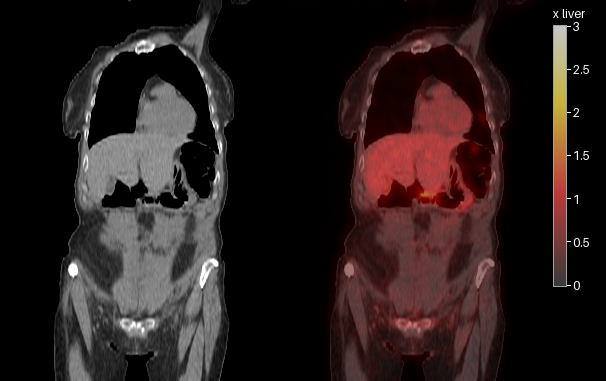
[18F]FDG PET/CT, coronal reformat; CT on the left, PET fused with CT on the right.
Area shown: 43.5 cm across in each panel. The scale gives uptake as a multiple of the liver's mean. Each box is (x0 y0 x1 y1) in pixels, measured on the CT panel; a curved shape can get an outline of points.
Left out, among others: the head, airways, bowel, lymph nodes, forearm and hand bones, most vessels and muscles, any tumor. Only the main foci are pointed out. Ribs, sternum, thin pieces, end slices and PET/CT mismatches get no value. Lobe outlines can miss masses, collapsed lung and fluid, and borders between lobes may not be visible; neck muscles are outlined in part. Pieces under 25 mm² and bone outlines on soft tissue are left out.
The plane lies in the front part of the trunk.
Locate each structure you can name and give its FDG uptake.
Gallbladder at (106 178 115 193). The liver is at (87 134 183 202), here 0.9 times the whole liver's mean. Left lower lobe at (189 128 216 149). The right lower lobe is at (89 141 95 146). The right middle lobe is at (88 91 139 140), mean uptake 0.2 times the liver's. Left upper lobe outline 161,47 176,47 178,52 185,56 186,59 189,59 192,65 195,66 206,94 208,118 213,130 211,127 207,127 206,130 196,130 197,112 193,103 184,96 175,83 172,83 171,80 165,80 154,68 149,53 153,53 154,50 160,50: mean uptake 0.2 times the liver's. Right upper lobe, (97 53 153 96), mean uptake 0.2 times the liver's. The stomach is at (151 162 195 211), mean uptake 0.5 times the liver's. Myocardium: outline 175,97 182,97 183,100 188,100 193,106 196,118 190,133 173,133 168,127 165,109 167,103 170,100 174,100. Right atrium: (138 100 144 108). Left ventricle, (171 103 191 130), mean uptake 0.7 times the liver's. Right ventricle, (142 84 176 136), mean uptake 0.7 times the liver's. The left femoral artery is at (175 315 177 318). Left gluteus minimus at (207 275 211 283). The left iliopsoas is at (186 281 199 318), mean uptake 0.3 times the liver's. The left ilium is at (200 259 217 286), mean uptake 0.3 times the liver's. Left pubic bone near the pubic tubercle: (137 319 153 333). The right pubic bone near the pubic tubercle is at (120 319 134 330). The right ilium is at (69 265 77 277). Sternum at (135 41 153 52). Right ribs at (91 97 94 105) and (86 112 90 121) and (85 131 87 140) and (83 156 87 165). Left ribs: (180 47 185 55) and (198 69 202 77) and (205 87 210 96) and (209 106 213 111) and (213 122 217 130) and (218 141 221 152) and (215 172 218 180).